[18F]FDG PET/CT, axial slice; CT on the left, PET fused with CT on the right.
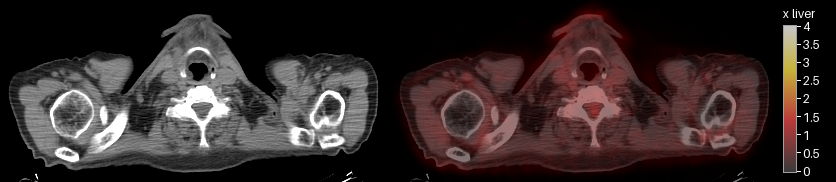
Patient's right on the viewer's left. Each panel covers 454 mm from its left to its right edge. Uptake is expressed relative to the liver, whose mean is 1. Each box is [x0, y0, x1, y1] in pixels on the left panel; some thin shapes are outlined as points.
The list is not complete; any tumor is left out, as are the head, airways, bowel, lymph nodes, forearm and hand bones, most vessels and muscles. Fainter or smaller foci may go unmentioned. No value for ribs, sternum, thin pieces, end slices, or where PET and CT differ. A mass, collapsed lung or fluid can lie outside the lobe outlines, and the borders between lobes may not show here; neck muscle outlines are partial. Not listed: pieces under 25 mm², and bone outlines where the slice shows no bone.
Level of the lower cervical spine.
Outlined structures:
Left deep back muscles (part): [210, 121, 232, 144]; mean uptake 0.4 times the liver's
Right deep back muscles (part): [166, 121, 194, 147]; mean uptake 0.4 times the liver's
Left clavicle: [290, 127, 314, 144]
Right clavicle: [90, 114, 125, 150]; mean uptake 0.4 times the liver's
Left humerus: [310, 90, 344, 129]; mean uptake 0.2 times the liver's
Right humerus: [50, 90, 93, 138]; mean uptake 0.2 times the liver's
Left scapula: [316, 129, 343, 147]; mean uptake 0.4 times the liver's
Right scapula: [56, 147, 77, 161] and [101, 108, 106, 122]
Vertebrae (parts of three levels): [195, 86, 208, 90] and outline 194,90 209,90 215,97 229,98 225,107 210,118 203,130 186,110 179,109 177,103 171,100 179,99 183,93 and [166, 106, 188, 118] and [216, 107, 230, 116] and [200, 129, 207, 146]